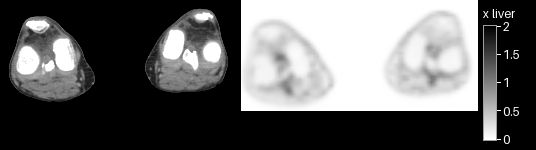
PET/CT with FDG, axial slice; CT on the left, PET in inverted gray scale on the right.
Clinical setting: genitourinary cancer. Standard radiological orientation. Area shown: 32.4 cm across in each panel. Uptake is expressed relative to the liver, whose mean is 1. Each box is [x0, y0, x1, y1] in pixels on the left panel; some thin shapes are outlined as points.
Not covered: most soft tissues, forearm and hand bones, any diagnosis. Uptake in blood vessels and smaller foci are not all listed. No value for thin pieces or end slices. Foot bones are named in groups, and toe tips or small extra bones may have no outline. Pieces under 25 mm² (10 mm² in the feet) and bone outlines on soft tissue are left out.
At or near the knees.
The left femur is at [162, 29, 184, 60] and [201, 40, 220, 64], about 0.1 x liver. The right femur is at [52, 37, 75, 72] and [17, 45, 40, 75], about 0.2 x liver outside the focus. The left kneecap is at [194, 12, 212, 20]. Right kneecap [26, 20, 48, 31]: about 0.3 x liver. The left tibia is at [182, 49, 208, 70], about 0.4 x liver. The right tibia is at [41, 61, 54, 74].
There is a focus of increased uptake at the edge of the right femur (up to 1.1 x liver), at [35, 54, 43, 60]. Blood vessels and other physiologic uptake can look like this, as can disease.